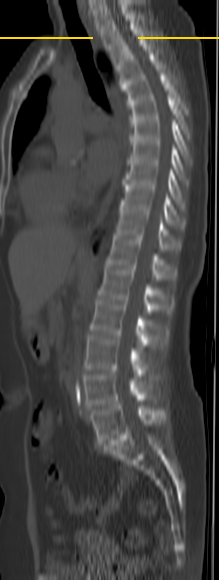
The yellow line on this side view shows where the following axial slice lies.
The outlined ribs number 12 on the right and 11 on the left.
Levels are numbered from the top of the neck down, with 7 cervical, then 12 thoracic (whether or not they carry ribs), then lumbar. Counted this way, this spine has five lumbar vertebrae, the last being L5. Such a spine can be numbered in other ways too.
Level: T2.
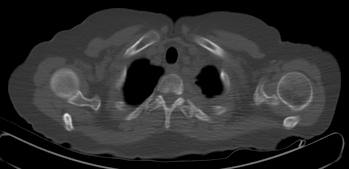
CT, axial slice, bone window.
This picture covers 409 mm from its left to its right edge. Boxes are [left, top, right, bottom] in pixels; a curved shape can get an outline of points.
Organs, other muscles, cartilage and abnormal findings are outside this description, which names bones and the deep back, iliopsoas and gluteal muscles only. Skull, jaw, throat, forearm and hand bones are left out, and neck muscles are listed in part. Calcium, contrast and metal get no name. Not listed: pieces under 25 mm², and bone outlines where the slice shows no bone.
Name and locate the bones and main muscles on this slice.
T2 vertebra: [158, 74, 182, 94] and [165, 105, 176, 127]. The part of T3 is at [146, 95, 166, 111] and [173, 98, 191, 116]. Left clavicle: [197, 38, 226, 58]. The right clavicle is at [124, 34, 156, 57]. The left humerus is at [276, 72, 312, 111]. Right humerus: [50, 68, 80, 100]. Left scapula: [254, 84, 280, 105] and [283, 115, 299, 127]. Right scapula: [67, 91, 99, 109] and [62, 113, 72, 130]. The left deep back muscles are at [171, 112, 192, 130]. The right deep back muscles are at [142, 109, 163, 128]. Right ribs at [116, 70, 125, 89] and [126, 93, 155, 119] and [116, 102, 125, 109]. The left ribs are at [220, 72, 228, 88] and [188, 100, 208, 120] and [212, 106, 225, 114].